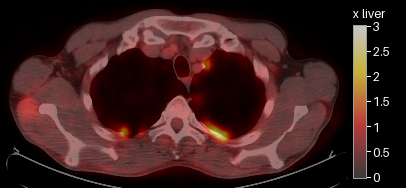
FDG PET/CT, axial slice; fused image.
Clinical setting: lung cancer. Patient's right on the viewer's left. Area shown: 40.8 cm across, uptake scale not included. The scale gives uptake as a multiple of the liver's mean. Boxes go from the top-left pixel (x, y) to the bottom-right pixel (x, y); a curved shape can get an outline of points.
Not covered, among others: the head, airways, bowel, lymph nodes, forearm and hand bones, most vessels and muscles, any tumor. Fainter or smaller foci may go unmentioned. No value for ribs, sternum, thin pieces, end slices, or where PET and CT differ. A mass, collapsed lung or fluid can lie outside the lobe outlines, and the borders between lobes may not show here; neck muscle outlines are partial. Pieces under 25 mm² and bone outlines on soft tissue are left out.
Thoracic level.
Outlined structures:
- Left upper lobe: (189, 51) to (264, 137); mean uptake 0.2 times the liver's
- Right upper lobe: (91, 49) to (186, 135); mean uptake 0.2 times the liver's
- Left deep back muscles: (180, 138) to (204, 157); mean uptake 0.5 times the liver's
- Right deep back muscles: (145, 135) to (172, 156); mean uptake 0.5 times the liver's
- Left clavicle: (194, 35) to (214, 47)
- Right clavicle: (144, 31) to (163, 44)
- Left scapula: outline (298, 105) (305, 106) (307, 111) (278, 142) (275, 152) (282, 163) (279, 167) (274, 167) (262, 154) (247, 156) (234, 162) (243, 150) (268, 146) (279, 138) (291, 126) (294, 110)
- Right scapula: outline (44, 103) (55, 106) (59, 123) (67, 132) (82, 142) (92, 141) (111, 148) (116, 157) (113, 158) (96, 148) (85, 147) (79, 152) (76, 164) (67, 163) (69, 142) (54, 120) (40, 112) (39, 108)
- Sternum: (149, 16) to (209, 39)
- Vertebrae (parts of two levels): (166, 96) to (190, 115) and outline (171, 114) (186, 115) (188, 125) (202, 135) (203, 141) (198, 143) (192, 136) (184, 135) (175, 142) (167, 133) (152, 140) (150, 131) (163, 126)
- Right ribs: (118, 30) to (136, 54) and (90, 57) to (106, 75) and (84, 94) to (91, 109) and (157, 112) to (165, 124) and (95, 126) to (113, 140)
- Left ribs: (220, 30) to (240, 51) and (254, 60) to (268, 79) and (264, 100) to (273, 116) and (190, 114) to (205, 131) and (232, 131) to (259, 146)
There is a focus of increased uptake in the chest, left of the midline, next to the left upper lobe (peak uptake 2.7 times the liver's mean), at (206, 122) to (229, 141). There is a focus of increased uptake in the right lung field, in or next to the right upper lobe (peak uptake 2.0 times the liver's mean), at (120, 127) to (127, 136). A focus of increased uptake lies in the left lung field, in or next to the left upper lobe, at (203, 60) to (209, 68); peak uptake 1.8 times the liver's mean.